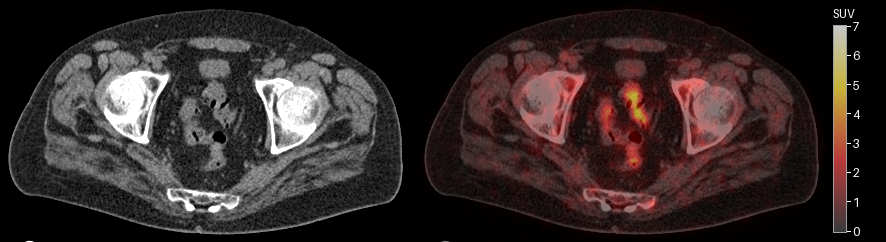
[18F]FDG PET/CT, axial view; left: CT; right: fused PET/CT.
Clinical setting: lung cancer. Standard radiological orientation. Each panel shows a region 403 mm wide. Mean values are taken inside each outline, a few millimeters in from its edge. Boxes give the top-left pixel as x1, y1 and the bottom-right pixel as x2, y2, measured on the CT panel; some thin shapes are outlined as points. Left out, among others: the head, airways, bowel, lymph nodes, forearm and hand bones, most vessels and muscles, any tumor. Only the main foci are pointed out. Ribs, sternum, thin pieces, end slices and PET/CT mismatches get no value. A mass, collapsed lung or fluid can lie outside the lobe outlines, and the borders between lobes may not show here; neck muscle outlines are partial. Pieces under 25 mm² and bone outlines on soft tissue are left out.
Pelvis.
Urinary bladder x1=199 y1=60 x2=229 y2=77: peak SUV 1.4 in this picture. The left external iliac or femoral artery is at x1=275 y1=58 x2=285 y2=68. Right external iliac or femoral artery: x1=143 y1=52 x2=152 y2=60. Left external iliac or femoral vein: x1=263 y1=63 x2=274 y2=75. Right external iliac or femoral vein: x1=152 y1=58 x2=162 y2=69. Left gluteus maximus outline 349,147 360,147 363,155 359,171 348,179 315,186 268,208 257,211 246,208 247,200 293,170 320,156: SUVmean 0.6. Right gluteus maximus, outline 59,141 98,150 145,173 162,189 165,202 152,205 134,192 56,165 50,160 49,152 50,147, SUVmean 0.5. The left gluteus medius is at x1=327 y1=107 x2=366 y2=148, SUVmean 0.4. Right gluteus medius x1=52 y1=86 x2=88 y2=137: SUVmean 0.7. The left gluteus minimus is at outline 338,92 343,92 346,99 342,115 322,138 313,140 329,117, SUVmean 0.4. Right gluteus minimus outline 84,92 92,105 108,121 112,132 99,129 86,114 81,105: SUVmean 0.7. The left iliopsoas is at x1=283 y1=63 x2=322 y2=80, SUVmean 0.9. Right iliopsoas, x1=106 y1=50 x2=138 y2=68, SUVmean 0.7. Left ilium and acetabulum, x1=254 y1=77 x2=315 y2=153, SUVmean 1.4. Right ilium and acetabulum, x1=107 y1=71 x2=169 y2=144, SUVmean 1.4. Sacrum, x1=167 y1=189 x2=238 y2=211, SUVmean 1.1. Left femur x1=277 y1=84 x2=321 y2=128: SUVmean 0.8. The right femur is at x1=102 y1=79 x2=144 y2=116, SUVmean 0.8.
There is also increased uptake at x1=212 y1=92 x2=221 y2=104 and x1=218 y1=107 x2=228 y2=119 (brightest of these: peak SUV 5.1 in this picture).